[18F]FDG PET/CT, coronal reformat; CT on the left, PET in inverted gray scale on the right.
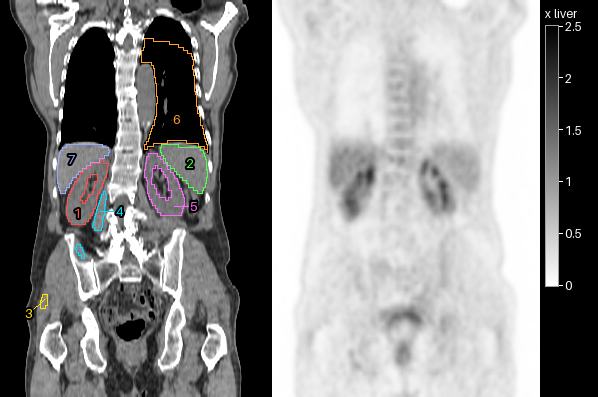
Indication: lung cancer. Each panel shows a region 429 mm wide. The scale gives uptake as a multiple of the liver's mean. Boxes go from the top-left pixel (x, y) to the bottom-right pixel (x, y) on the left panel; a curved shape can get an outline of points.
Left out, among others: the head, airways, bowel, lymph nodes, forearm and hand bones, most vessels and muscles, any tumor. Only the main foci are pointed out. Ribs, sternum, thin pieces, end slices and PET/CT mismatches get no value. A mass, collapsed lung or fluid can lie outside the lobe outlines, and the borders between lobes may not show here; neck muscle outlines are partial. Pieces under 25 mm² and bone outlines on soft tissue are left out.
The plane lies in the back part of the trunk.
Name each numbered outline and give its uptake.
1: right kidney, mean uptake 1.2 times the liver's
2: spleen, mean uptake 0.8 times the liver's
3: right gluteus maximus
4: right psoas and iliacus, mean uptake 0.3 times the liver's
5: left kidney, mean uptake 1.1 times the liver's
6: left lower lobe, mean uptake 0.3 times the liver's
7: liver, mean uptake on this slice 1.0 times the whole liver's mean
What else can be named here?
Right lower lobe: (61, 69) to (116, 146); mean uptake 0.2 times the liver's
Left upper lobe: (145, 16) to (190, 52); mean uptake 0.2 times the liver's
Right upper lobe: (67, 28) to (113, 80); mean uptake 0.2 times the liver's
Aorta: (137, 63) to (155, 127); mean uptake 0.8 times the liver's
Left deep back muscles: (131, 0) to (149, 21) and (143, 228) to (156, 237); mean uptake 0.5 times the liver's
Right deep back muscles: (107, 0) to (122, 27); mean uptake 0.4 times the liver's
Left gluteus medius: (184, 238) to (225, 321); mean uptake 0.3 times the liver's
Right gluteus medius: (43, 241) to (73, 324); mean uptake 0.3 times the liver's
Left psoas: (139, 184) to (149, 212)
Left ilium and ischium: (157, 228) to (185, 371); mean uptake 0.6 times the liver's
Right hip bone: (81, 306) to (106, 371); mean uptake 0.5 times the liver's
Right ilium: outline (64, 234) (73, 234) (73, 252) (77, 262) (92, 263) (97, 293) (88, 296) (87, 299) (81, 299) (78, 290) (78, 278) (71, 262) (69, 247) (67, 241) (64, 240); mean uptake 0.5 times the liver's
Sacrum: (93, 250) to (163, 290); mean uptake 0.5 times the liver's
Right clavicle: (58, 0) to (77, 12)
Left femur: (201, 325) to (226, 371); mean uptake 0.2 times the liver's
Right femur: (40, 322) to (66, 371); mean uptake 0.2 times the liver's
Right humerus: (43, 9) to (46, 12)
Left scapula: outline (226, 3) (232, 3) (236, 12) (225, 27) (219, 31) (216, 38) (217, 58) (214, 87) (210, 96) (206, 99) (206, 94) (209, 93) (212, 87) (216, 47) (215, 34) (211, 30) (206, 30) (202, 22) (205, 22) (206, 25) (216, 25) (225, 12); mean uptake 0.2 times the liver's
Right scapula: outline (67, 9) (74, 13) (73, 24) (59, 34) (57, 40) (52, 44) (50, 53) (52, 93) (57, 100) (57, 105) (54, 105) (50, 93) (49, 56) (51, 41) (49, 19) (51, 16) (62, 16) (63, 13) (67, 12) and (37, 0) to (56, 5); mean uptake 0.3 times the liver's
Vertebrae (parts of 18 levels): (124, 0) to (128, 5) and (124, 9) to (129, 18) and (146, 9) to (148, 15) and (124, 19) to (132, 27) and (108, 22) to (114, 30) and (119, 22) to (145, 33) and (116, 34) to (123, 43) and (133, 34) to (137, 49) and (116, 50) to (137, 68) and (116, 66) to (134, 80) and (116, 78) to (134, 93) and (117, 94) to (135, 105) and (119, 106) to (137, 118) and (118, 119) to (139, 133) and (115, 134) to (140, 152) and (113, 153) to (140, 171) and (108, 169) to (137, 190) and (108, 191) to (134, 202) and (124, 206) to (145, 233) and (106, 209) to (116, 221) and (133, 222) to (137, 233) and (100, 225) to (122, 249) and (124, 231) to (137, 246) and (130, 238) to (143, 255) and (97, 241) to (123, 255); mean uptake 0.7 times the liver's
Right ribs: (82, 22) to (104, 30) and (108, 34) to (114, 40) and (69, 38) to (76, 49) and (114, 47) to (118, 55) and (64, 53) to (69, 65) and (62, 72) to (65, 80) and (60, 88) to (63, 99) and (59, 109) to (62, 121) and (56, 131) to (60, 143) and (53, 159) to (55, 168) and (53, 188) to (55, 196)
Left ribs: (157, 9) to (171, 15) and (146, 19) to (151, 24) and (182, 22) to (189, 30) and (138, 34) to (143, 40) and (191, 38) to (197, 49) and (138, 47) to (140, 55) and (194, 53) to (198, 62) and (195, 69) to (199, 80) and (196, 84) to (200, 96) and (199, 106) to (203, 118) and (206, 131) to (210, 143) and (209, 163) to (211, 171) and (206, 194) to (208, 202)
Increased uptake in or close to the right kidney lies at (97, 172) to (98, 177); peak uptake 2.1 times the liver's mean.